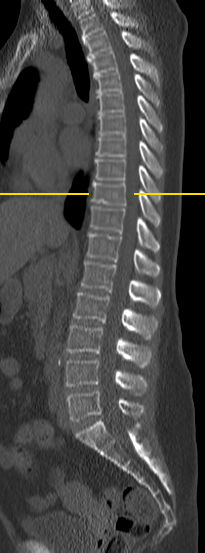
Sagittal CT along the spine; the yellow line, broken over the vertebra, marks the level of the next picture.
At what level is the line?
The slice is at T10.
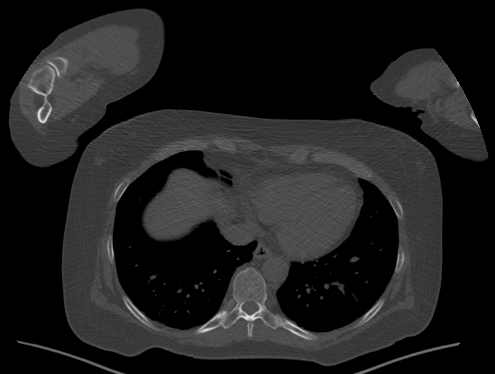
CT, axial slice, bone window.
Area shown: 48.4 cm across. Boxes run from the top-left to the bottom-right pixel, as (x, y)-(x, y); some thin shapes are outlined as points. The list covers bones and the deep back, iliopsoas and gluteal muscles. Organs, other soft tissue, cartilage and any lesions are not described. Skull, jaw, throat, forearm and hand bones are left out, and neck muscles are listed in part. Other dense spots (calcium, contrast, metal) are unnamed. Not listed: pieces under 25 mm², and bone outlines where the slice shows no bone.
[{"structure": "part of T9", "location": "(247, 323)-(253, 335)"}, {"structure": "T10 vertebra", "location": "(221, 269)-(277, 328)"}, {"structure": "left 7th rib", "location": "(389, 198)-(402, 218)"}, {"structure": "left 8th rib", "location": "(395, 247)-(403, 272)"}, {"structure": "left 9th rib", "location": "(354, 301)-(382, 326)"}, {"structure": "left 10th rib", "location": "(276, 315)-(314, 338)"}, {"structure": "right 7th rib", "location": "(114, 181)-(128, 201)"}, {"structure": "right 8th rib", "location": "(107, 236)-(113, 261)"}, {"structure": "right 9th rib", "location": "(124, 296)-(160, 331)"}, {"structure": "right 10th rib", "location": "outline (231, 301) (228, 311) (218, 326) (208, 331) (195, 333) (196, 330) (227, 307)"}, {"structure": "right humerus", "location": "(27, 64)-(55, 123)"}, {"structure": "left deep back muscles", "location": "(255, 323)-(294, 345)"}, {"structure": "right deep back muscles", "location": "(206, 323)-(245, 343)"}]